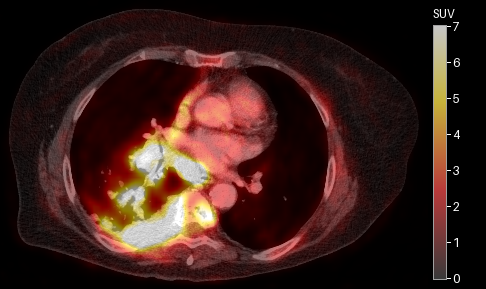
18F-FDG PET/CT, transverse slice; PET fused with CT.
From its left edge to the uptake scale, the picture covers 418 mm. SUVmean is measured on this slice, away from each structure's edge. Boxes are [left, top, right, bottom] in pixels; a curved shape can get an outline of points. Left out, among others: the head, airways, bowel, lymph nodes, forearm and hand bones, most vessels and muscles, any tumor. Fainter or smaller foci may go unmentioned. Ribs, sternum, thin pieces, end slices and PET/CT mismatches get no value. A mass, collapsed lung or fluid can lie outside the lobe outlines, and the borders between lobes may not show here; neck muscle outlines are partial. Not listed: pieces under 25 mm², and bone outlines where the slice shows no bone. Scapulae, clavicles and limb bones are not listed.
Chest.
The left lower lobe is at [220, 143, 327, 247], SUVmean about 0.6. Right lower lobe at outline 123,157 137,177 127,183 118,179 116,189 107,188 105,191 113,202 110,208 122,216 125,222 122,224 116,216 107,214 109,208 101,215 97,211 88,211 91,207 85,207 82,201 85,197 80,193 100,169 101,175 105,174 105,168 110,176 110,163 and [147, 169, 189, 211]. Right middle lobe [96, 71, 198, 156]: SUVmean about 0.7. The left upper lobe is at [239, 68, 326, 173], SUVmean about 0.3. Right upper lobe outline 145,60 196,70 173,78 131,82 108,91 98,100 96,127 103,136 124,148 125,156 107,162 87,187 78,192 71,169 71,146 82,112 103,83 116,72: SUVmean about 0.5. Myocardium: [251, 119, 270, 133]. The left atrium is at [188, 131, 241, 168], SUVmean about 2.2. The right atrium is at [179, 89, 196, 111]. Right ventricle, [225, 80, 264, 118], SUVmean about 2.2. The aorta is at [194, 97, 230, 127] and [210, 183, 236, 208], SUVmean about 2.6. The left deep back muscles are at [196, 248, 233, 262], SUVmean about 1.2. The right deep back muscles are at [146, 245, 185, 261], SUVmean about 1.7. Sternum: [193, 53, 223, 66]. Vertebrae (parts of two levels), [176, 193, 212, 227] and [163, 236, 221, 248] and [186, 256, 192, 264], no mean, as the focus overlaps it. The right ribs are at [128, 52, 144, 62] and [74, 89, 93, 119] and [63, 157, 75, 202] and [168, 224, 173, 232] and [96, 234, 135, 252]. The left ribs are at [311, 96, 327, 125] and [325, 157, 335, 198] and outline 296,237 298,239 295,244 275,258 260,259 252,256 282,245.
Increased uptake in the chest, right of the midline, next to the right lower lobe and the spine covers [98, 122, 209, 251] (peak over SUV 7, where the scale ends). Focal uptake at the edge of the spine, at [192, 202, 216, 227]: peak over SUV 7, where the scale ends.